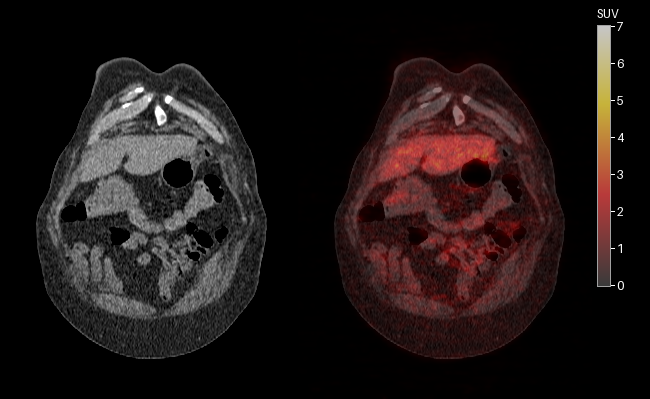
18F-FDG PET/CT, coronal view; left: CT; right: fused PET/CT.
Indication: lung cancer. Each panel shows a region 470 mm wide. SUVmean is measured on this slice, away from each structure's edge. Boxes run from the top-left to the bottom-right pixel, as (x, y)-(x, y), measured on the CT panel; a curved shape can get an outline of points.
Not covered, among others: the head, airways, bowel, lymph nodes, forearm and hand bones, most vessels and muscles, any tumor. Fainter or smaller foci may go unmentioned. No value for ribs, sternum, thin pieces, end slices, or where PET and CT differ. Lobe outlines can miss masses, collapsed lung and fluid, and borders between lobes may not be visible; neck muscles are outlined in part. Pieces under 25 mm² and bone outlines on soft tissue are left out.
The plane lies in the front part of the trunk.
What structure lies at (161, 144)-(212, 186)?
Stomach, SUVmean about 0.6.
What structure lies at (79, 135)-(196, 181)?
Liver, SUVmean about 2.2.
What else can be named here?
Sternum: (156, 107)-(164, 117)